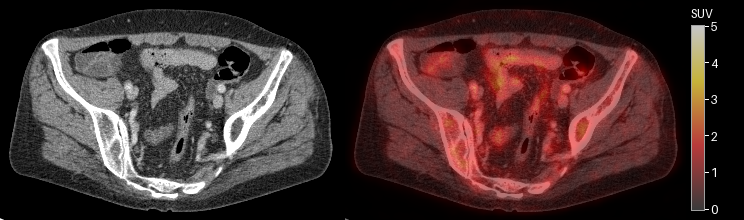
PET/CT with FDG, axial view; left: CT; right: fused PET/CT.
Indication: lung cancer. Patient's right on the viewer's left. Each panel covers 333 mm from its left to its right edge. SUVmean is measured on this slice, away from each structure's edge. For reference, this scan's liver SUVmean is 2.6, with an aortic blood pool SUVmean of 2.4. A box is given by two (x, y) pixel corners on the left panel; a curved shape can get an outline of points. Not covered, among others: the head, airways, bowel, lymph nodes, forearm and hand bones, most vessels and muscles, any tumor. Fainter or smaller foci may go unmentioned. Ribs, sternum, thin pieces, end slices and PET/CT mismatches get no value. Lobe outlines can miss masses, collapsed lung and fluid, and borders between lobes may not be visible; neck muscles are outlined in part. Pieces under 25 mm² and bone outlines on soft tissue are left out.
The slice passes through the pelvis.
| Structure | Location | Uptake |
|---|---|---|
| left iliac artery | (218, 84)-(224, 92) | - |
| right iliac artery | (125, 83)-(132, 89) | - |
| left iliac vein | (213, 95)-(223, 108) | - |
| right iliac vein | (127, 89)-(137, 99) | - |
| left gluteus maximus | outline (305, 132) (311, 136) (312, 146) (308, 156) (300, 162) (250, 177) (223, 191) (213, 191) (227, 173) (245, 161) (274, 152) | SUVmean 0.6 |
| right gluteus maximus | outline (44, 129) (55, 130) (83, 150) (99, 166) (117, 177) (120, 186) (105, 185) (45, 156) (42, 149) | SUVmean 0.7 |
| left gluteus medius | outline (302, 73) (311, 83) (306, 125) (277, 145) (245, 154) (259, 133) (289, 106) (296, 80) | SUVmean 0.8 |
| right gluteus medius | outline (36, 72) (44, 76) (55, 97) (90, 127) (95, 145) (87, 145) (63, 129) (39, 119) (30, 88) (31, 76) | SUVmean 0.7 |
| left gluteus minimus | outline (292, 63) (300, 74) (289, 90) (288, 99) (263, 128) (252, 134) (250, 129) (272, 105) (282, 75) | SUVmean 0.8 |
| right gluteus minimus | outline (45, 60) (49, 61) (50, 68) (61, 88) (83, 109) (83, 112) (56, 94) (48, 79) | - |
| left iliopsoas | outline (273, 59) (277, 65) (263, 88) (243, 108) (230, 111) (225, 103) (225, 92) (252, 80) | SUVmean 0.8 |
| right iliopsoas | (62, 64)-(121, 108) | SUVmean 0.8 |
| left ilium | outline (282, 50) (287, 50) (292, 57) (278, 81) (271, 104) (253, 121) (240, 145) (226, 155) (224, 126) (227, 120) (264, 89) (278, 65) | SUVmean 1.6 |
| right ilium | outline (54, 38) (58, 40) (58, 57) (69, 85) (85, 100) (101, 109) (111, 110) (118, 117) (117, 129) (123, 146) (119, 174) (104, 163) (90, 112) (57, 79) (53, 64) (42, 47) (45, 41) | SUVmean 1.8 |
| sacrum | outline (120, 122) (126, 130) (134, 171) (139, 177) (181, 184) (175, 197) (155, 197) (150, 190) (139, 189) (124, 179) (125, 149) and (183, 182)-(203, 192) | SUVmean 1.3 |